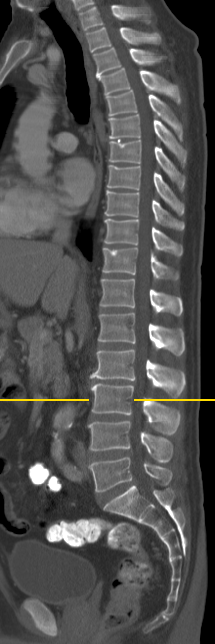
The yellow line on this side view shows where the following axial slice lies.
The line crosses the L3 vertebral body.
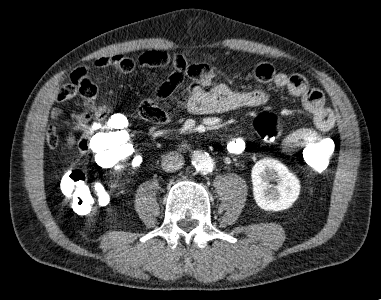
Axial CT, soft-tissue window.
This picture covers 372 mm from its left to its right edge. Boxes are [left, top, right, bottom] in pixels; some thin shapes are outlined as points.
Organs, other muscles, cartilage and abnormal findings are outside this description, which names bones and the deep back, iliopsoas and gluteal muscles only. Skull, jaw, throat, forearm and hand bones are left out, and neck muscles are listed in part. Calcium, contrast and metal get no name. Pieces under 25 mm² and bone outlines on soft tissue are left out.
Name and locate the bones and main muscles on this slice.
Structures:
- L3 vertebra: outline 178,182 201,185 210,204 211,225 236,240 209,238 207,245 200,248 197,232 192,232 186,240 188,235 179,231 174,233 174,248 161,234 140,240 162,226 169,190
- Left deep back muscles: [195, 239, 268, 278]
- Right deep back muscles: [109, 241, 184, 277]
- Left psoas: [214, 175, 245, 225]
- Right psoas: [135, 181, 159, 223]